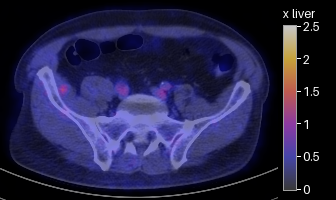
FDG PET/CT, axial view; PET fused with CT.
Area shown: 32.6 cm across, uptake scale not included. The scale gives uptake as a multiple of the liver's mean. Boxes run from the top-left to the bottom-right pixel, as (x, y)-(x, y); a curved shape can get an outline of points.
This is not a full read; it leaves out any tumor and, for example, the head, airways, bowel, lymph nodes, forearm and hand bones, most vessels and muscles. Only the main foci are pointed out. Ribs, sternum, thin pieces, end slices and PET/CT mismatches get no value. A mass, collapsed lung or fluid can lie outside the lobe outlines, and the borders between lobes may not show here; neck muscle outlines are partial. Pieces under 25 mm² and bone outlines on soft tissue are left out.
The slice passes through the pelvis.
Structures:
Left iliac artery: (161, 82)-(170, 89)
Right iliac artery: (115, 82)-(123, 91)
Left iliac vein: (150, 86)-(165, 99)
Right iliac vein: (117, 89)-(126, 98)
Left deep back muscles: (144, 150)-(167, 173); mean uptake 0.3 times the liver's
Right deep back muscles: (114, 153)-(136, 172); mean uptake 0.5 times the liver's
Right gluteus maximus: (61, 153)-(91, 167)
Left gluteus medius: (190, 102)-(249, 156); mean uptake 0.3 times the liver's
Right gluteus medius: (31, 94)-(90, 154); mean uptake 0.4 times the liver's
Left iliopsoas: (173, 85)-(232, 117); mean uptake 0.3 times the liver's
Right iliopsoas: (56, 77)-(112, 115); mean uptake 0.4 times the liver's
Left ilium: outline (241, 81) (249, 86) (246, 98) (231, 112) (205, 127) (187, 148) (185, 160) (175, 168) (171, 162) (171, 152) (189, 122) (221, 111) (228, 103) (235, 86); mean uptake 0.4 times the liver's
Right ilium: outline (46, 66) (51, 70) (58, 94) (65, 105) (79, 115) (94, 119) (97, 131) (110, 148) (111, 160) (107, 169) (102, 169) (95, 161) (92, 146) (78, 125) (49, 99) (37, 74); mean uptake 0.5 times the liver's
Sacrum: (95, 110)-(187, 155) and (125, 143)-(135, 153); mean uptake 0.5 times the liver's
Vertebra: (128, 95)-(157, 102)